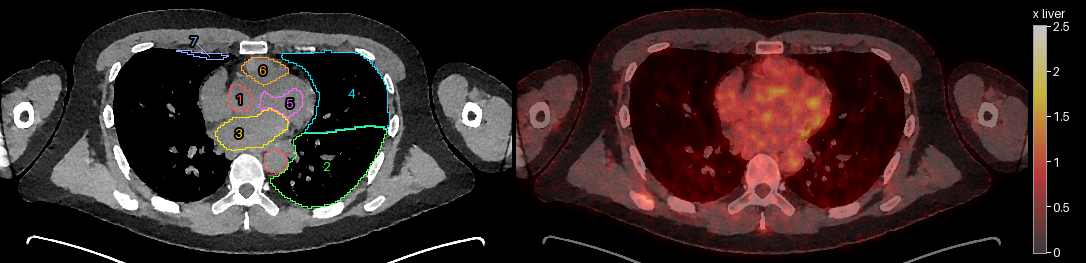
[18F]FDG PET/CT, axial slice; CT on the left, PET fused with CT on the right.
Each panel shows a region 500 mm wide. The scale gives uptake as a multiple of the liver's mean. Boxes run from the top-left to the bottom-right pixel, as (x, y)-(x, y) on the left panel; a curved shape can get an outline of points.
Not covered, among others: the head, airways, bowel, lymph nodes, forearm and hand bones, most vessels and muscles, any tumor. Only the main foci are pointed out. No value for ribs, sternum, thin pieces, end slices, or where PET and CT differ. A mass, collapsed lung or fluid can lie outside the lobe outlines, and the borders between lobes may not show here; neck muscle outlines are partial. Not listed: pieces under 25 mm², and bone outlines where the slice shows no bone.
The slice passes through the chest.
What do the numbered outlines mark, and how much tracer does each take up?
1: aorta, mean uptake 1.0 times the liver's
2: left lower lobe, mean uptake 0.4 times the liver's
3: left atrium, mean uptake 0.8 times the liver's
4: left upper lobe, mean uptake 0.2 times the liver's
5: left ventricle
6: right ventricle, mean uptake 0.9 times the liver's
7: right upper lobe
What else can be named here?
Right lower lobe: (121, 130)-(229, 201); mean uptake 0.4 times the liver's
Right middle lobe: (113, 49)-(232, 143); mean uptake 0.2 times the liver's
Myocardium: (263, 74)-(319, 127); mean uptake 0.8 times the liver's
Right atrium: (197, 73)-(228, 121); mean uptake 0.8 times the liver's
Left deep back muscles: (251, 207)-(299, 230); mean uptake 0.3 times the liver's
Right deep back muscles: (195, 207)-(242, 229); mean uptake 0.4 times the liver's
Left humerus: (462, 103)-(481, 126); mean uptake 0.2 times the liver's
Right humerus: (14, 103)-(34, 128); mean uptake 0.2 times the liver's
Left scapula: (367, 198)-(383, 209)
Right scapula: (115, 192)-(137, 209)
Sternum: (239, 41)-(267, 53)
Vertebrae (parts of two levels): (212, 155)-(278, 215) and (244, 216)-(248, 229); mean uptake 0.8 times the liver's
Right ribs: (132, 42)-(153, 52) and (109, 62)-(120, 80) and (103, 105)-(113, 127) and (114, 145)-(128, 178) and (151, 198)-(177, 212)
Left ribs: (355, 48)-(374, 60) and (385, 74)-(393, 92) and (388, 114)-(397, 135) and (368, 153)-(384, 183) and (263, 184)-(269, 190) and (308, 202)-(344, 217)